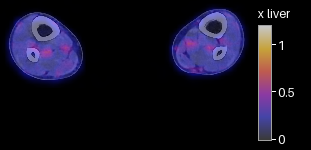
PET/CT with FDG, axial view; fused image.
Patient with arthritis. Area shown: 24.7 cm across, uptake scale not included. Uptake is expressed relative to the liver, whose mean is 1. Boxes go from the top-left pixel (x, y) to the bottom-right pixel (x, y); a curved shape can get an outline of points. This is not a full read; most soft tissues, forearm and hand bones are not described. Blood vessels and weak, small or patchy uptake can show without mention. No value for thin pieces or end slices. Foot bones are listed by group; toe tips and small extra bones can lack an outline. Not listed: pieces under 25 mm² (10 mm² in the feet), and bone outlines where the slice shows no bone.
The slice passes through the lower legs.
The left fibula is at (212, 46) to (227, 58). Right fibula at (27, 47) to (39, 62). Left tibia, (199, 12) to (227, 37), mean uptake 0.1 times the liver's. The right tibia is at (31, 15) to (59, 40), mean uptake 0.1 times the liver's.